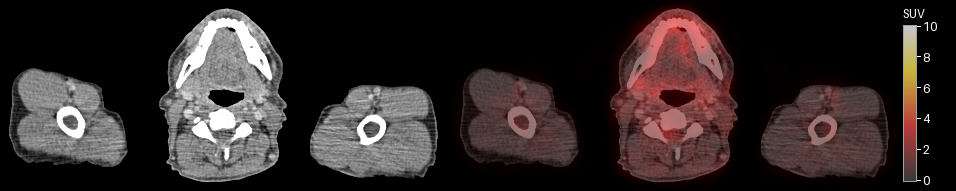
[18F]FDG PET/CT, axial view; left: CT; right: fused PET/CT.
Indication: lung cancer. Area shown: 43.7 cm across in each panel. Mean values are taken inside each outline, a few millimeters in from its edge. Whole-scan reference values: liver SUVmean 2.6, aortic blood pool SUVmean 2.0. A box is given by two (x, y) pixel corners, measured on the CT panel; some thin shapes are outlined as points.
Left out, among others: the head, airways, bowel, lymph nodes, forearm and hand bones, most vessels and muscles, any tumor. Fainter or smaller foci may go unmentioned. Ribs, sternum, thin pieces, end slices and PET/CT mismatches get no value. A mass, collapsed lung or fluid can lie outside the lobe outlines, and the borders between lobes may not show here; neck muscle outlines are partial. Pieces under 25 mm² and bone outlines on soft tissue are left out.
Level of the middle cervical spine.
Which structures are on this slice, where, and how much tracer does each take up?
On this slice:
Left humerus: (358, 115)-(385, 144); mean SUV 1.0
Right humerus: (57, 106)-(84, 137); mean SUV 1.1
Cervical vertebrae (parts of two levels): (210, 109)-(232, 128) and (193, 121)-(206, 132) and (237, 123)-(250, 131) and (196, 129)-(215, 142) and (233, 130)-(250, 140) and (222, 146)-(229, 158)
A focus of increased uptake lies at the level of the middle of the neck, over 4 cm in front of the spine, near the midline, at (219, 25)-(225, 30); SUV up to 3.8 here.